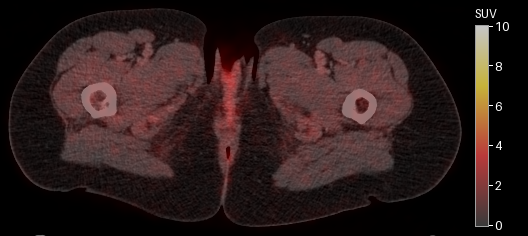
FDG PET/CT, axial slice; PET fused with CT.
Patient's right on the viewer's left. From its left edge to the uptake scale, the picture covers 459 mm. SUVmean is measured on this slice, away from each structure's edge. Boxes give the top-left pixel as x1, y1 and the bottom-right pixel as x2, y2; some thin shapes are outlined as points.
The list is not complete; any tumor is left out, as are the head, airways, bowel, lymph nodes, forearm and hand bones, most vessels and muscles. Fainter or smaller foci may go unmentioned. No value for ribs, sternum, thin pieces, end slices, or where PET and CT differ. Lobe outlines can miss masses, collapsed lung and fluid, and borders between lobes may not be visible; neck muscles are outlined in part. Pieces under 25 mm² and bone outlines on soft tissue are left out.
Level of the upper thighs, below the pelvic bones.
[{"structure": "left gluteus maximus", "location": "x1=280 y1=133 x2=387 y2=186", "uptake": "SUVmean about 0.7"}, {"structure": "right gluteus maximus", "location": "x1=69 y1=126 x2=165 y2=173", "uptake": "SUVmean about 0.7"}, {"structure": "left femur", "location": "x1=342 y1=89 x2=376 y2=123", "uptake": "SUVmean about 1.2"}, {"structure": "right femur", "location": "x1=81 y1=82 x2=116 y2=117", "uptake": "SUVmean about 1.3"}]